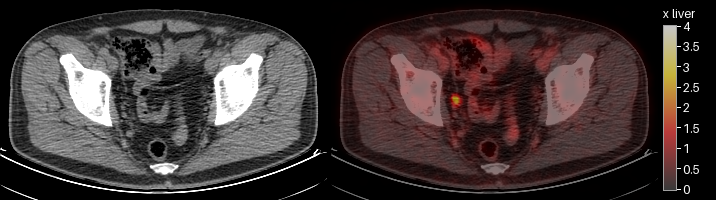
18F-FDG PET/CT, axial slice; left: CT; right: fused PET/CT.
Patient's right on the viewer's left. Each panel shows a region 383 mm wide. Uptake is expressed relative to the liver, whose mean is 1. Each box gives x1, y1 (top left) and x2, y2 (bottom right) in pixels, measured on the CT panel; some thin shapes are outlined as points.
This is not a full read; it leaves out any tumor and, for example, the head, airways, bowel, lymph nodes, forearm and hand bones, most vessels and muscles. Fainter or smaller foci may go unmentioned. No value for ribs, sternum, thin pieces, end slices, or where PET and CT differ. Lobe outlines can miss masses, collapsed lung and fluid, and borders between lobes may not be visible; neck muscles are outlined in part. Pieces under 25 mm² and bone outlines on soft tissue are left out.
Pelvis.
[{"structure": "left external iliac artery", "location": "x1=213 y1=50 x2=221 y2=59"}, {"structure": "right external iliac artery", "location": "x1=100 y1=48 x2=108 y2=57"}, {"structure": "left external iliac vein", "location": "x1=205 y1=57 x2=216 y2=72"}, {"structure": "right external iliac vein", "location": "x1=107 y1=56 x2=117 y2=70"}, {"structure": "left gluteus maximus", "location": "x1=185 y1=113 x2=297 y2=171", "uptake": "mean uptake 0.2 times the liver's"}, {"structure": "right gluteus maximus", "location": "outline 29,109 48,121 84,131 111,144 136,162 141,167 141,172 128,173 40,147 30,135", "uptake": "mean uptake 0.3 times the liver's"}, {"structure": "left gluteus medius", "location": "x1=257 y1=53 x2=303 y2=123", "uptake": "mean uptake 0.2 times the liver's"}, {"structure": "right gluteus medius", "location": "x1=23 y1=58 x2=60 y2=121", "uptake": "mean uptake 0.3 times the liver's"}, {"structure": "left gluteus minimus", "location": "outline 272,52 278,56 274,86 261,108 248,115 262,85 267,60", "uptake": "mean uptake 0.3 times the liver's"}, {"structure": "right gluteus minimus", "location": "outline 46,53 54,57 60,80 79,112 78,115 63,105 48,83 43,68 43,57", "uptake": "mean uptake 0.3 times the liver's"}, {"structure": "left iliopsoas", "location": "x1=221 y1=35 x2=267 y2=65", "uptake": "mean uptake 0.3 times the liver's"}, {"structure": "right iliopsoas", "location": "x1=57 y1=39 x2=106 y2=71", "uptake": "mean uptake 0.4 times the liver's"}, {"structure": "left ilium and acetabulum", "location": "x1=215 y1=54 x2=261 y2=124", "uptake": "mean uptake 0.4 times the liver's"}, {"structure": "right ilium and acetabulum", "location": "x1=60 y1=54 x2=110 y2=125", "uptake": "mean uptake 0.5 times the liver's"}, {"structure": "coccyx or lowest sacrum", "location": "x1=152 y1=163 x2=175 y2=173"}]
Further areas of uptake in the abdomen or pelvis: x1=121 y1=96 x2=127 y2=103; peak uptake 2.9 times the liver's mean.